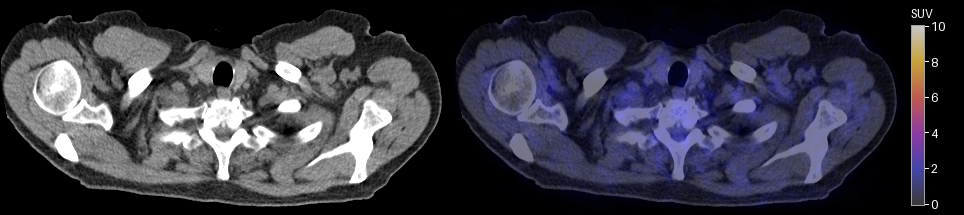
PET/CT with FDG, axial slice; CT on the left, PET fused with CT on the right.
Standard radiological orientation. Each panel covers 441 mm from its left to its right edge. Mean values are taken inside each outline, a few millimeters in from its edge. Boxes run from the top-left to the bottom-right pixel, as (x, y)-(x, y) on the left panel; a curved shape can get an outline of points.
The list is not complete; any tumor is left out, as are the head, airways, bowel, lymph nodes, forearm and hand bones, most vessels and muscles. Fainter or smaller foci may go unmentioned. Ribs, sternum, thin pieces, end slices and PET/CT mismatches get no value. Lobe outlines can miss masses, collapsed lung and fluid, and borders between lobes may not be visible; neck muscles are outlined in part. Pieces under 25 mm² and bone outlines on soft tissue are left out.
The slice passes through the thoracic inlet.
| Structure | Location | Uptake |
|---|---|---|
| left thyroid lobe | (233, 61)-(247, 89) | SUVmean 1.4 |
| right thyroid lobe | (196, 60)-(218, 84) | SUVmean 1.3 |
| left deep back muscles | (231, 148)-(263, 177) | SUVmean 1.0 |
| right deep back muscles | (184, 146)-(214, 173) | SUVmean 1.1 |
| left clavicle | (275, 61)-(300, 82) | SUVmean 0.7 |
| right clavicle | (128, 68)-(151, 99) | SUVmean 0.4 |
| right humerus | (33, 61)-(81, 115) | SUVmean 0.5 |
| left scapula | outline (369, 100) (386, 107) (391, 119) (371, 136) (372, 149) (365, 177) (351, 182) (355, 159) (350, 153) (314, 160) (329, 153) (333, 145) (337, 148) (349, 140) (348, 132) | SUVmean 0.9 |
| right scapula | (61, 98)-(111, 129) and (54, 134)-(77, 161) | SUVmean 0.8 |
| vertebrae (parts of two levels) | (204, 101)-(240, 126) and outline (200, 129) (207, 129) (223, 143) (232, 137) (239, 138) (240, 142) (228, 157) (227, 179) (217, 176) (220, 168) (217, 152) (201, 137) and (234, 129)-(262, 150) and (183, 135)-(200, 148) | SUVmean 1.6 |
| right ribs | (160, 103)-(206, 123) and (164, 132)-(183, 142) | - |
| left ribs | (277, 100)-(299, 111) and (239, 107)-(254, 118) and (297, 123)-(320, 140) and (254, 127)-(276, 142) | - |